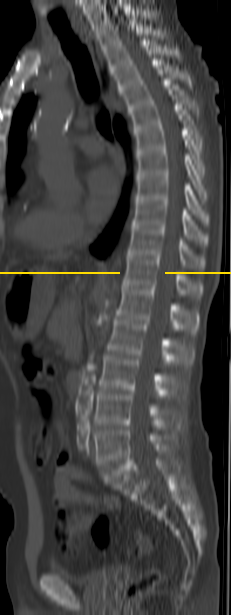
The yellow line on this side view shows where the following axial slice lies.
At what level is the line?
Level: T12.
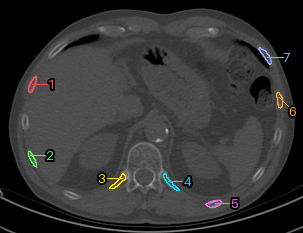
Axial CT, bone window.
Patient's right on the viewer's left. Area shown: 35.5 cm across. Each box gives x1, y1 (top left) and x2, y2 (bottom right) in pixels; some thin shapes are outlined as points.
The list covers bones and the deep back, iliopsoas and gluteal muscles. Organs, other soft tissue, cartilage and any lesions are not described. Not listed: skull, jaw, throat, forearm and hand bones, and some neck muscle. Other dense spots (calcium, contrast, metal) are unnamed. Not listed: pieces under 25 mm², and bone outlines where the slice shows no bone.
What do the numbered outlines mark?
1: right 8th rib
2: right 10th rib
3: right 12th rib
4: left 12th rib
5: left 11th rib
6: left 8th rib
7: left 7th rib
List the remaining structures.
T12 vertebra: x1=125 y1=142 x2=163 y2=192
Left 9th rib: x1=274 y1=129 x2=280 y2=143
Left 10th rib: x1=252 y1=168 x2=263 y2=181
Right 7th rib: x1=48 y1=43 x2=65 y2=58
Right 9th rib: x1=22 y1=114 x2=27 y2=130
Right 11th rib: x1=64 y1=191 x2=79 y2=199
Left deep back muscles: x1=149 y1=191 x2=199 y2=214
Right deep back muscles: x1=86 y1=190 x2=139 y2=212